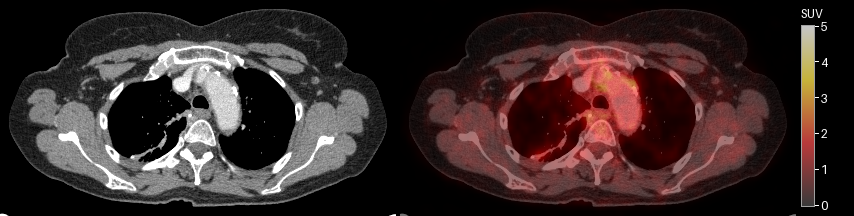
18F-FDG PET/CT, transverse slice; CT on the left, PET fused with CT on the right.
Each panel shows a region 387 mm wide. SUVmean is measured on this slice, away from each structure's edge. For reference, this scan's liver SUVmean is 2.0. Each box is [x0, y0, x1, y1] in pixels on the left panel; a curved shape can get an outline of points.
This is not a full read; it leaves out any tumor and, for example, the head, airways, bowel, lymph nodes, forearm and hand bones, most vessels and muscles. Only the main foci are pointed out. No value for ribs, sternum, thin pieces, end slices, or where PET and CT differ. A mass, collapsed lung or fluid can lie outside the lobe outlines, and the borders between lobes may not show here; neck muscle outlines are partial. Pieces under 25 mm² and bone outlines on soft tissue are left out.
The slice passes through the chest.
Anatomy and uptake:
Left upper lobe: [220, 67, 295, 169]; SUVmean 0.5, well below the liver
Right upper lobe: [108, 76, 188, 160]; SUVmean 0.7, well below the liver
Aorta: [206, 76, 238, 129]; SUVmean 1.5, below the liver
Left deep back muscles: [202, 163, 227, 182]; SUVmean 0.7
Right deep back muscles: [166, 161, 192, 180]; SUVmean 0.5
Left scapula: outline 321,136 332,137 333,140 331,143 320,146 309,163 289,174 281,182 278,191 263,191 272,188 288,173 303,165 312,155
Right scapula: outline 70,131 76,134 83,151 94,163 130,182 134,188 108,186 107,175 101,168 90,161 72,141 60,139 61,133
Sternum: [171, 46, 228, 66]
Vertebrae (parts of two levels): [185, 119, 215, 145] and [180, 149, 192, 157] and [203, 152, 212, 157] and [184, 155, 211, 183] and [168, 158, 178, 166]; SUVmean 1.9
Right ribs: [143, 70, 154, 80] and [109, 83, 122, 98] and [100, 113, 105, 128] and outline 181,138 183,138 182,147 164,166 143,168 146,164 152,163 168,153 178,144 and [106, 146, 118, 162]
Left ribs: [269, 70, 284, 86] and [296, 103, 301, 118] and [273, 153, 290, 172]